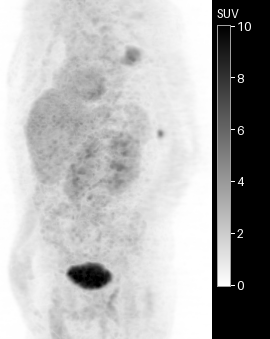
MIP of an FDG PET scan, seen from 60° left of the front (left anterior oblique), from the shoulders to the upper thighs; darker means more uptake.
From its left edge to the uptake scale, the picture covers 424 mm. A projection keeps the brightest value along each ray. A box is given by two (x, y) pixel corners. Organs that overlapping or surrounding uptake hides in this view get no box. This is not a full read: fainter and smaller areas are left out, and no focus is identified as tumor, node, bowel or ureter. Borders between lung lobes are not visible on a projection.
[{"structure": "heart", "location": "(46, 59)-(108, 110)", "uptake": "peak SUV 4.7 in this picture"}, {"structure": "liver", "location": "(21, 88)-(103, 192)", "uptake": "projected value about SUV 2.9"}, {"structure": "spleen", "location": "(117, 98)-(152, 156)", "uptake": "projected value about SUV 1.9"}, {"structure": "left kidney", "location": "(97, 130)-(142, 197)", "uptake": "peak SUV 5.4 in this picture"}, {"structure": "right kidney", "location": "(61, 133)-(103, 204)", "uptake": "peak SUV 5.4 in this picture"}, {"structure": "urinary bladder", "location": "(64, 260)-(114, 291)", "uptake": "peak above SUV 10, the top of the scale"}]
Focal uptake in the left lung field, in or next to the left lower lobe, at (120, 49)-(140, 65): peak SUV 5.2 in this picture.